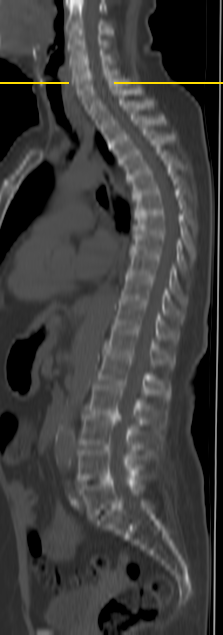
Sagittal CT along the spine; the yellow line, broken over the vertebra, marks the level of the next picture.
The line crosses the C6 vertebral body.
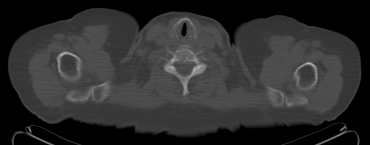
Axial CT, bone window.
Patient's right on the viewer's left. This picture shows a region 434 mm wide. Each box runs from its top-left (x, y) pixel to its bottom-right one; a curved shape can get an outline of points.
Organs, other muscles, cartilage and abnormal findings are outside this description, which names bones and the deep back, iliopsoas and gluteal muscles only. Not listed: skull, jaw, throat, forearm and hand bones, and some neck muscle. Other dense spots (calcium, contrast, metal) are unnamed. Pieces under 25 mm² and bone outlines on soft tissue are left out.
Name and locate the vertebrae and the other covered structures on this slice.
| Structure | Location |
|---|---|
| C6 vertebra | outline (184, 46) (187, 46) (194, 53) (202, 51) (196, 56) (199, 62) (174, 61) (166, 66) (174, 68) (182, 76) (189, 75) (193, 69) (204, 69) (189, 78) (186, 84) (188, 92) (184, 95) (183, 84) (177, 76) (165, 70) (164, 66) (167, 63) (161, 58) (164, 57) (170, 60) (173, 55) (168, 53) (167, 50) (174, 52) |
| part of C7 | (194, 64) to (205, 68) |
| left clavicle | (269, 90) to (284, 104) |
| right clavicle | (90, 83) to (108, 99) |
| left humerus | (294, 61) to (317, 91) |
| right humerus | (57, 51) to (81, 80) |
| left scapula | (285, 88) to (306, 105) |
| right scapula | (68, 87) to (90, 100) |
| left deep back muscles (part) | (192, 80) to (209, 99) |
| right deep back muscles (part) | (157, 78) to (177, 97) |